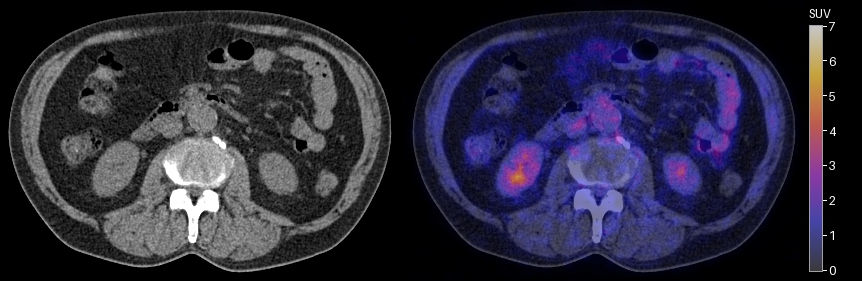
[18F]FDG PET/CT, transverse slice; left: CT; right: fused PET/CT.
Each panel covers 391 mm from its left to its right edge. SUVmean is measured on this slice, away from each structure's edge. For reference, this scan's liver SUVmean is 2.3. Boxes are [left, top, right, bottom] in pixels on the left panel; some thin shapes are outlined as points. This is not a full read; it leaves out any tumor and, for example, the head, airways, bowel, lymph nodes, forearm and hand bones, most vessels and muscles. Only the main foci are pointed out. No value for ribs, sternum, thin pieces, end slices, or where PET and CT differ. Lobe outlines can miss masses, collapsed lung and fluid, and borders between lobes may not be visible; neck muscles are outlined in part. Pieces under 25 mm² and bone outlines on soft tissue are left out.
Abdomen.
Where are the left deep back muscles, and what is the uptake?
At [202, 207, 276, 255]; SUVmean about 0.8.
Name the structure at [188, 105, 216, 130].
Aorta, SUVmean about 1.9, below the liver.
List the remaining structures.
Right psoas: [142, 156, 161, 196]; SUVmean about 0.9
Left kidney: [259, 153, 296, 193]; SUVmean about 2.1, similar to the liver
Vertebrae (parts of two levels): [164, 166, 183, 183] and [170, 190, 183, 208] and [204, 190, 217, 211] and outline 181,195 189,199 192,207 196,207 203,198 208,198 212,204 212,209 203,209 197,216 194,241 189,241 189,216 186,210 175,208 175,202; SUVmean about 0.9
Inferior vena cava: [162, 120, 182, 136]; SUVmean about 2.1, similar to the liver
Right kidney: [92, 142, 139, 195]; SUVmean about 2.8, above the liver
Right deep back muscles: [109, 208, 185, 252]; SUVmean about 0.7
Left psoas: [229, 154, 248, 196]; SUVmean about 0.8
On PET there is increased uptake at [107, 170, 118, 181], in or next to the right kidney (peak SUV 5.2 in this picture).